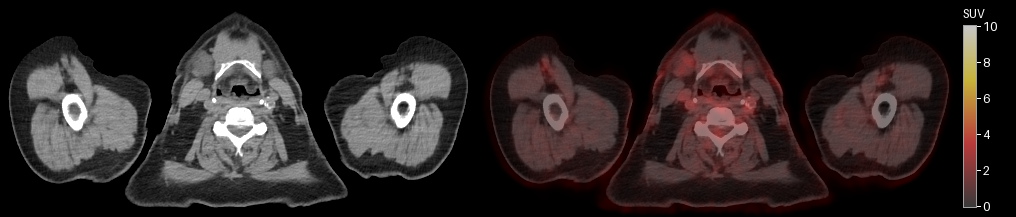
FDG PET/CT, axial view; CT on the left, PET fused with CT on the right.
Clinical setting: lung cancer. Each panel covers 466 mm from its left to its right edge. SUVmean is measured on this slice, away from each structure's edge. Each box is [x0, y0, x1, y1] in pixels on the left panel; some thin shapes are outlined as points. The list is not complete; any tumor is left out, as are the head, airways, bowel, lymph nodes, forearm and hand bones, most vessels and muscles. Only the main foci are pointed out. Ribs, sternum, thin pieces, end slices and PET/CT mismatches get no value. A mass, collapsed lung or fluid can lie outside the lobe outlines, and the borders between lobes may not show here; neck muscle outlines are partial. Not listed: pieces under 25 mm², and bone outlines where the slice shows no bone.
Level of the middle cervical spine.
Outlined structures:
Left humerus: [392, 93, 414, 127]; SUVmean 0.2
Right humerus: [62, 94, 85, 129]; SUVmean 0.7
Cervical vertebrae (parts of two levels): [229, 107, 250, 119] and [227, 116, 251, 124] and outline 216,122 225,124 226,129 236,138 245,136 254,126 261,123 265,124 266,129 261,134 254,133 246,138 240,144 239,152 227,135 217,134 214,131